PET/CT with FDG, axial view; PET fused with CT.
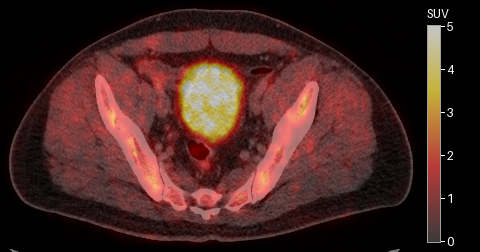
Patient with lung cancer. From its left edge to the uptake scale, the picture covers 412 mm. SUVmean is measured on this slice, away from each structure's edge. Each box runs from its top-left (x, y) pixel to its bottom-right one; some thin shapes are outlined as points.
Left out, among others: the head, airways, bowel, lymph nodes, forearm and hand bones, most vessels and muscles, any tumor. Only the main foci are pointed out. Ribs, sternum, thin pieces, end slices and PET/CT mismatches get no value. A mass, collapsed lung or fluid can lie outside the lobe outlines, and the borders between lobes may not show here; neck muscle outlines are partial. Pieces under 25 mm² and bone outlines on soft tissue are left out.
Pelvic level.
[{"structure": "urinary bladder", "location": "(191, 70) to (233, 101) and (189, 109) to (200, 120)", "uptake": "peak above SUV 5, the top of the scale"}, {"structure": "left external iliac artery", "location": "(257, 77) to (268, 93)"}, {"structure": "right external iliac artery", "location": "(153, 82) to (163, 95)"}, {"structure": "left external iliac vein", "location": "(249, 89) to (260, 113)"}, {"structure": "right external iliac vein", "location": "(157, 94) to (169, 116)"}, {"structure": "left gluteus maximus", "location": "outline (358, 163) (368, 166) (368, 175) (356, 187) (300, 202) (269, 218) (253, 216) (289, 183)", "uptake": "SUVmean 0.5"}, {"structure": "right gluteus maximus", "location": "outline (50, 160) (69, 163) (126, 186) (156, 202) (160, 213) (141, 215) (72, 192) (52, 178)", "uptake": "SUVmean 0.6"}, {"structure": "left gluteus medius", "location": "(294, 80) to (371, 172)", "uptake": "SUVmean 0.9"}, {"structure": "right gluteus medius", "location": "(47, 80) to (131, 176)", "uptake": "SUVmean 0.9"}, {"structure": "left gluteus minimus", "location": "(303, 80) to (336, 147)", "uptake": "SUVmean 1.0"}, {"structure": "right gluteus minimus", "location": "outline (83, 72) (91, 79) (95, 107) (119, 145) (119, 153) (107, 148) (87, 121) (80, 98)", "uptake": "SUVmean 1.1"}, {"structure": "left iliopsoas", "location": "(261, 56) to (319, 119)", "uptake": "SUVmean 1.0"}, {"structure": "right iliopsoas", "location": "(98, 57) to (154, 124)", "uptake": "SUVmean 1.0"}, {"structure": "left ilium", "location": "outline (309, 82) (317, 83) (311, 124) (291, 152) (274, 185) (262, 198) (253, 201) (253, 180) (258, 165) (272, 144) (275, 126)", "uptake": "SUVmean 1.8"}, {"structure": "right ilium", "location": "outline (96, 76) (102, 76) (108, 83) (115, 102) (136, 123) (156, 157) (162, 180) (159, 198) (152, 198) (147, 193) (120, 143) (104, 124) (96, 101)", "uptake": "SUVmean 1.8"}, {"structure": "sacrum", "location": "(190, 189) to (220, 219) and (160, 166) to (186, 210) and (224, 176) to (252, 210)", "uptake": "SUVmean 1.5"}]
On PET there is increased uptake at (182, 65) to (238, 133), in or next to the urinary bladder (peak above SUV 5, the top of the scale).